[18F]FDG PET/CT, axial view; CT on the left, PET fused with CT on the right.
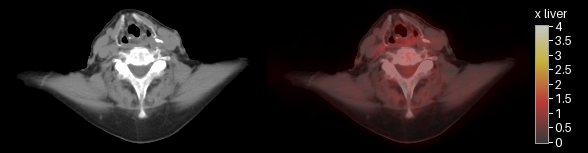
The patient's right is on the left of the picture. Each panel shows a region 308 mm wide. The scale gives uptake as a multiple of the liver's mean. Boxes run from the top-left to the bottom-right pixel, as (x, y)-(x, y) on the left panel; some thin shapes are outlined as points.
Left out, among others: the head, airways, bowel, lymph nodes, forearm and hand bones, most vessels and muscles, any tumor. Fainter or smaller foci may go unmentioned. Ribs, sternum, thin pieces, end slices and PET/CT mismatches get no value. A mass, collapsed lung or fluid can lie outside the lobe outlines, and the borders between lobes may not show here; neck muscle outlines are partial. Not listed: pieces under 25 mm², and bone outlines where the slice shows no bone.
Level of the middle cervical spine.
Left paraspinal muscles (part) at (148, 85)-(168, 104). Right paraspinal muscles (part), (110, 85)-(131, 105), about 0.5 x liver. Cervical vertebrae (parts of three levels) (114, 48)-(168, 64) and outline (160, 60) (165, 65) (154, 71) (143, 98) (139, 98) (134, 86) (116, 68) (116, 64) (122, 63) (134, 77) (142, 78) and (140, 111)-(144, 117): about 0.8 x liver.